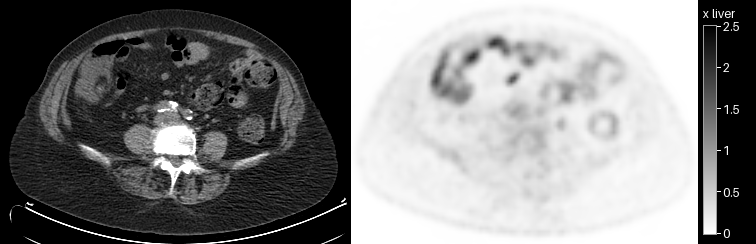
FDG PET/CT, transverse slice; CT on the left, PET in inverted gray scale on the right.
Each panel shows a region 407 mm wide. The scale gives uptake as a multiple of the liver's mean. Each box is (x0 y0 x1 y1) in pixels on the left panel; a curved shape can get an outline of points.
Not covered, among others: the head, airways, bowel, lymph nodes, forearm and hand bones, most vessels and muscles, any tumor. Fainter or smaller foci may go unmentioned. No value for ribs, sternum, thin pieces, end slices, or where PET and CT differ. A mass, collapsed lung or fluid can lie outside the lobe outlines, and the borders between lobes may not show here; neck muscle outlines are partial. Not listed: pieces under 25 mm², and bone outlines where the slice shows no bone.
The slice passes through the abdomen.
[{"structure": "left common iliac artery", "location": "(182 109 192 119)"}, {"structure": "right common iliac artery", "location": "(155 101 180 112)"}, {"structure": "left common iliac vein", "location": "(169 114 176 119)"}, {"structure": "right common iliac vein", "location": "(154 113 168 123)"}, {"structure": "left deep back muscles", "location": "(178 176 226 204)", "uptake": "mean uptake 0.3 times the liver's"}, {"structure": "right deep back muscles", "location": "(116 168 167 198)", "uptake": "mean uptake 0.3 times the liver's"}, {"structure": "left psoas", "location": "(203 132 225 159)", "uptake": "mean uptake 0.3 times the liver's"}, {"structure": "right psoas", "location": "(126 126 150 154)", "uptake": "mean uptake 0.4 times the liver's"}, {"structure": "vertebrae (parts of two levels)", "location": "(156 127 195 154) and (154 158 163 165) and outline 163,162 169,163 174,168 188,163 196,164 204,171 197,173 192,168 188,172 180,171 170,192 172,179 170,173 161,167", "uptake": "mean uptake 0.6 times the liver's"}]